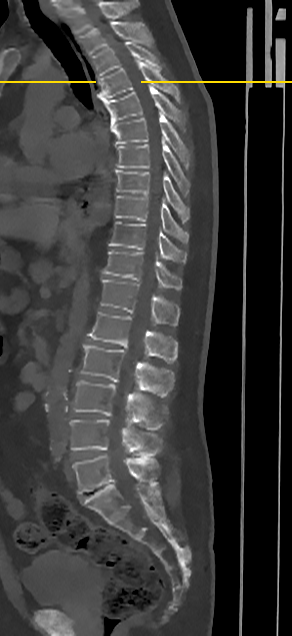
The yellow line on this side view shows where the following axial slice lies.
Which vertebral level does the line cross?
The line crosses the T4 vertebral body.
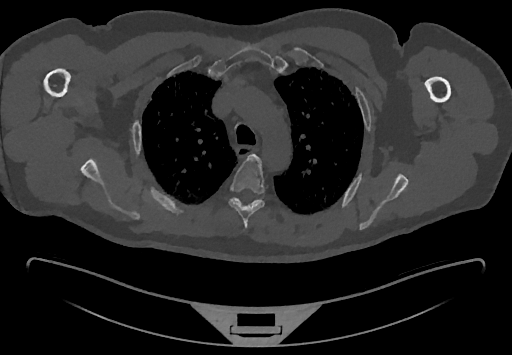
Transverse CT slice, bone window.
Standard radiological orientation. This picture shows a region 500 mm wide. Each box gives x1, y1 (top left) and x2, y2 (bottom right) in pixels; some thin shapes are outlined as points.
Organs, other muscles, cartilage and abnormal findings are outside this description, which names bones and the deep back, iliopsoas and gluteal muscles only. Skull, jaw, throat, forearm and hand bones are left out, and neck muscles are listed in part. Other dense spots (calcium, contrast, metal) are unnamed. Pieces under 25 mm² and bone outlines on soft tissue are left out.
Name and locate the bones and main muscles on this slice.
[{"structure": "T4 vertebra", "location": "x1=229 y1=155 x2=264 y2=194 and x1=229 y1=201 x2=263 y2=231"}, {"structure": "part of T5", "location": "x1=250 y1=199 x2=263 y2=205 and x1=230 y1=198 x2=240 y2=205"}, {"structure": "left 1st rib", "location": "x1=276 y1=57 x2=287 y2=72"}, {"structure": "left 2nd rib", "location": "x1=294 y1=48 x2=323 y2=67"}, {"structure": "left 3rd rib", "location": "x1=355 y1=88 x2=370 y2=132"}, {"structure": "left 4th rib", "location": "x1=341 y1=174 x2=360 y2=207"}, {"structure": "right 1st rib", "location": "x1=208 y1=63 x2=223 y2=77"}, {"structure": "right 2nd rib", "location": "x1=166 y1=56 x2=199 y2=78"}, {"structure": "right 3rd rib", "location": "x1=132 y1=121 x2=140 y2=155"}, {"structure": "right 4th rib", "location": "x1=152 y1=188 x2=182 y2=213"}, {"structure": "sternum", "location": "x1=221 y1=45 x2=276 y2=72"}, {"structure": "left humerus", "location": "x1=425 y1=75 x2=452 y2=102"}, {"structure": "right humerus", "location": "x1=43 y1=67 x2=71 y2=95"}, {"structure": "left scapula", "location": "outline 399,175 407,179 406,188 395,200 387,202 369,226 361,228 361,224 374,215 388,197"}, {"structure": "right scapula", "location": "outline 89,159 97,166 112,203 121,210 137,213 139,217 129,217 113,208 101,186 84,177 81,167"}, {"structure": "left deep back muscles", "location": "x1=251 y1=210 x2=285 y2=235"}, {"structure": "right deep back muscles", "location": "x1=204 y1=208 x2=240 y2=230"}]